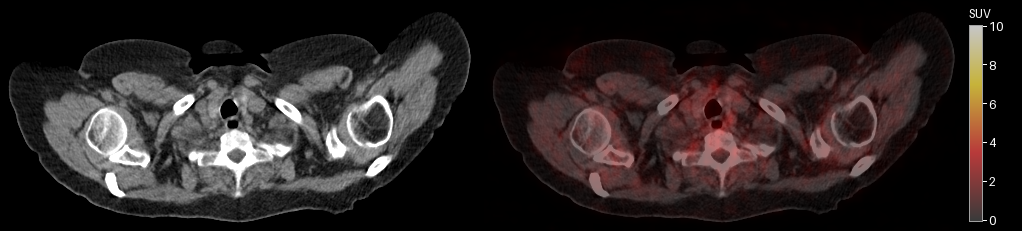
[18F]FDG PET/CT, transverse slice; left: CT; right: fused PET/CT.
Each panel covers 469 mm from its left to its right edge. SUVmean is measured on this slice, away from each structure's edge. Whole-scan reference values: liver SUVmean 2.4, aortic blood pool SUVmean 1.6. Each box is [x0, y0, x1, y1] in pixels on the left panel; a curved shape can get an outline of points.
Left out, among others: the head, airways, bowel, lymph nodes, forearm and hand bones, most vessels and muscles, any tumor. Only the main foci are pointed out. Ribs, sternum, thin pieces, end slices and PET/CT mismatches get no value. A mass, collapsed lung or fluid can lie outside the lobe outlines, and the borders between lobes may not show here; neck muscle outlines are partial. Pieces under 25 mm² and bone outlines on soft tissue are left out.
The slice passes through the thoracic inlet.
| Structure | Location | Uptake |
|---|---|---|
| left thyroid lobe | [237, 93, 247, 113] | - |
| right thyroid lobe | [208, 95, 222, 117] | - |
| left deep back muscles | [245, 164, 273, 188] | SUVmean 1.0 |
| right deep back muscles | [202, 168, 231, 190] | SUVmean 0.8 |
| left clavicle | [275, 98, 302, 124] | - |
| right clavicle | [173, 95, 194, 115] | - |
| left humerus | [346, 95, 392, 148] | SUVmean 0.6 |
| right humerus | [86, 108, 126, 156] | SUVmean 0.8 |
| left scapula | [327, 129, 358, 159] and [367, 156, 390, 176] | SUVmean 0.9 |
| right scapula | [107, 144, 149, 166] and [105, 172, 123, 196] | SUVmean 1.3 |
| vertebrae (parts of two levels) | [221, 131, 249, 147] and outline 249,142 253,150 268,151 272,159 253,162 244,168 238,187 235,173 225,164 198,164 200,154 218,153 221,145 225,145 232,148 225,153 226,158 237,165 247,155 241,146 | SUVmean 1.4 |
| right rib | [189, 151, 204, 159] | - |
| left rib | [259, 144, 290, 156] | - |